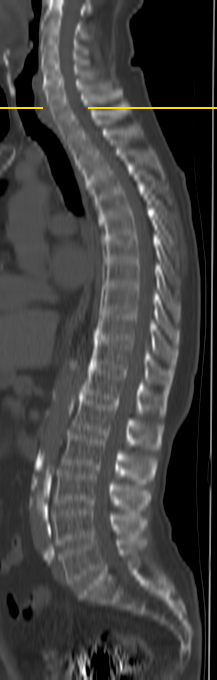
Sagittal CT along the spine; the yellow line, broken over the vertebra, marks the level of the next picture.
The slice is at C7.
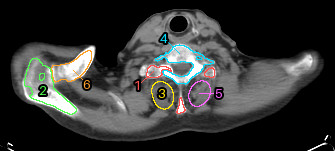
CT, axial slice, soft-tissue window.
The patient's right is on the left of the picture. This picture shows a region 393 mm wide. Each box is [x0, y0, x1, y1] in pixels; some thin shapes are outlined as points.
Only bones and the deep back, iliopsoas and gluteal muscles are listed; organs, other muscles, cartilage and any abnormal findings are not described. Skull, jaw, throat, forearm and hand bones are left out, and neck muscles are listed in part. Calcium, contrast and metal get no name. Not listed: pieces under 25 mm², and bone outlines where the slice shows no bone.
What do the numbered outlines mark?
1: T1 vertebra
2: right scapula
3: right deep back muscles
4: C7 vertebra
5: left deep back muscles
6: right clavicle
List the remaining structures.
Right 1st rib: [140, 65, 147, 74]